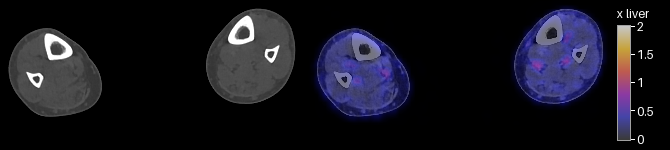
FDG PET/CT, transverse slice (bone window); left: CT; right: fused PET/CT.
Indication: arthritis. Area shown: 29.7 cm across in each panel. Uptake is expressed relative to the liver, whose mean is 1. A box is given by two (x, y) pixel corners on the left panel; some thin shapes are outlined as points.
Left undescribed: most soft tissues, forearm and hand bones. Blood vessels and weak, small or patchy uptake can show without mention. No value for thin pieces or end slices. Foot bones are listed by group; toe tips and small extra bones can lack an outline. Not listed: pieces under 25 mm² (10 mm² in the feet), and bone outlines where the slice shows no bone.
Lower legs.
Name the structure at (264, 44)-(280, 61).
Left fibula.
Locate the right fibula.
At (26, 72)-(43, 88).
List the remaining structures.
Left tibia: (229, 15)-(255, 44); mean uptake 0.1 times the liver's
Right tibia: (43, 32)-(73, 60); mean uptake 0.1 times the liver's